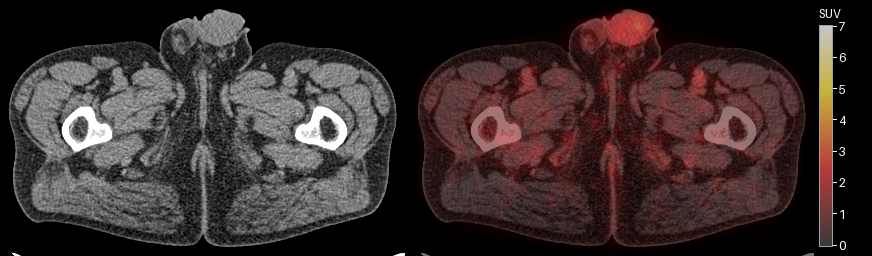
18F-FDG PET/CT, axial view; CT on the left, PET fused with CT on the right.
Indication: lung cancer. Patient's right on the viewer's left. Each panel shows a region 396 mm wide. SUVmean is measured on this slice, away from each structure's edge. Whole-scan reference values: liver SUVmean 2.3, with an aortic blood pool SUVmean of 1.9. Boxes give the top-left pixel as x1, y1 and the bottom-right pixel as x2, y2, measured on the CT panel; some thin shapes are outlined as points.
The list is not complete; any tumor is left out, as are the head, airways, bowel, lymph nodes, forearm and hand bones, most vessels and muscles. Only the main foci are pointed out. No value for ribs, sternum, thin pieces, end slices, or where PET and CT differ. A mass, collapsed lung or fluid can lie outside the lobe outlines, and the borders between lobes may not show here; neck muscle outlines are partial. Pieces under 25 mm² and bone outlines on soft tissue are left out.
Level of the upper thighs, below the pelvic bones.
The left gluteus maximus is at x1=231 y1=167 x2=364 y2=229, SUVmean 0.5. Right gluteus maximus, x1=41 y1=170 x2=177 y2=229, SUVmean 0.4. The left femur is at x1=295 y1=106 x2=346 y2=149, SUVmean 0.8. Right femur x1=62 y1=106 x2=111 y2=151: SUVmean 1.2.